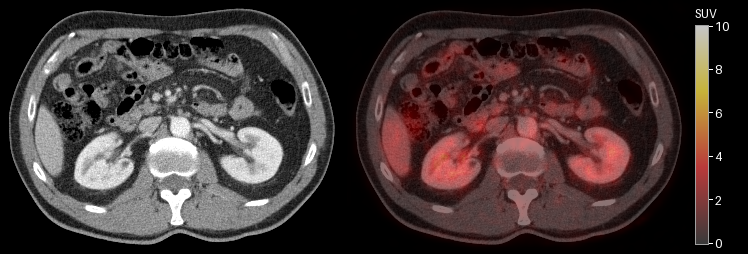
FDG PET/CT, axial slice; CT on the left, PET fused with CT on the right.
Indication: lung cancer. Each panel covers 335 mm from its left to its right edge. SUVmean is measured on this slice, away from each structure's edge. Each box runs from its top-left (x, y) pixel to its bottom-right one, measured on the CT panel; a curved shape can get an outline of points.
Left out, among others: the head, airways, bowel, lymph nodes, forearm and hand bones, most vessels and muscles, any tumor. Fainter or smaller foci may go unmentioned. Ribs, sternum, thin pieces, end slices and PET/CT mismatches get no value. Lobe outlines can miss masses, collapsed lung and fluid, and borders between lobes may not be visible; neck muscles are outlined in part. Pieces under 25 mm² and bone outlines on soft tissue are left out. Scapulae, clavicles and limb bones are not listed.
Abdominal level.
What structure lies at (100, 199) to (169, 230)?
Right deep back muscles, SUVmean about 0.7.
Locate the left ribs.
At (302, 82) to (310, 104) and (305, 143) to (315, 163) and (247, 199) to (267, 204).
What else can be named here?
Right ribs: (28, 96) to (35, 118) and (34, 162) to (44, 179) and (85, 205) to (102, 212)
Liver: (34, 106) to (62, 175); SUVmean about 2.3
Left deep back muscles: (183, 194) to (253, 227); SUVmean about 0.7
Vertebrae (parts of two levels): (150, 137) to (196, 156) and (162, 189) to (190, 224)
Inferior vena cava: (139, 117) to (161, 133); SUVmean about 1.7
Left kidney: (220, 126) to (283, 182); SUVmean about 2.9
Pancreas: (137, 102) to (156, 115)
Right kidney: (74, 132) to (133, 188); SUVmean about 3.0
Left psoas: (199, 152) to (215, 182); SUVmean about 0.9
Right psoas: (136, 165) to (150, 188); SUVmean about 0.9
Aorta: (170, 117) to (190, 136); SUVmean about 2.1
Increased uptake in or close to the right kidney lies at (93, 154) to (100, 159); peak SUV 4.7 in this picture.